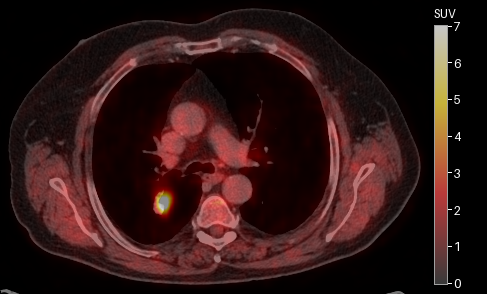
FDG PET/CT, transverse slice; PET fused with CT.
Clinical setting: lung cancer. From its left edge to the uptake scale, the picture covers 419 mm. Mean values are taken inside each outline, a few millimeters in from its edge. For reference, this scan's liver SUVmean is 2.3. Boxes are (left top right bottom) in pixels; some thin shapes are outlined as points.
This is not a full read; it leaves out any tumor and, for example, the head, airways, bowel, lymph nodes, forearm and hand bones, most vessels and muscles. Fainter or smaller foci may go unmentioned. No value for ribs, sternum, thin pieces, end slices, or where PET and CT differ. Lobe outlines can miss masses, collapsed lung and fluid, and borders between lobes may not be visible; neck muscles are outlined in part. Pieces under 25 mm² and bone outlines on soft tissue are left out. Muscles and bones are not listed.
Chest.
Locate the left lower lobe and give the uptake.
At (242 175 327 232); SUVmean 0.4, well below the liver.
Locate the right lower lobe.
Outline 196,178 201,192 195,211 184,225 162,241 143,243 136,240 134,236 139,233 171,226 189,211 196,200.
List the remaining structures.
Aorta: (171 102 204 135) and (222 175 251 203); SUVmean 1.6, below the liver
Right upper lobe: (92 64 196 237); SUVmean 0.4, well below the liver
Left upper lobe: (194 53 328 181); SUVmean 0.3, well below the liver
Pulmonary artery: (209 125 247 164); SUVmean 1.8, below the liver
There is a focus of increased uptake in the right lung field, in or next to the right upper lobe (peak above SUV 7, the top of the scale), at (156 191 172 214).